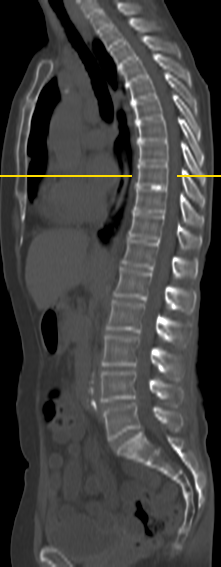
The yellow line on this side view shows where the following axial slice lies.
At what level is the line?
The line crosses the T9 vertebral body.
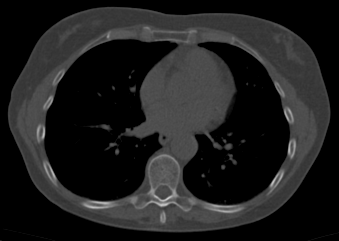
Axial CT, bone window.
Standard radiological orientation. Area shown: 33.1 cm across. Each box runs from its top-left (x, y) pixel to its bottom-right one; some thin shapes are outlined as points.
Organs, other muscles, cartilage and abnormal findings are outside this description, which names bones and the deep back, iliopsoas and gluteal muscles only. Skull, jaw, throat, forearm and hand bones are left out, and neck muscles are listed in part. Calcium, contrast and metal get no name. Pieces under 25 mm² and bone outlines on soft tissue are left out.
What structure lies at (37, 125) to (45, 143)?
Right 7th rib.
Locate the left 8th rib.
At (267, 170) to (283, 194).
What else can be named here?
Right 4th rib: (81, 33) to (108, 52)
Left 5th rib: (275, 82) to (283, 97)
Sternum: (151, 30) to (192, 41)
Left deep back muscles: (167, 207) to (211, 221)
Left 4th rib: (230, 38) to (262, 61)
Right 9th rib: (83, 201) to (119, 207) and (126, 195) to (137, 203)
Right deep back muscles: (121, 205) to (157, 221)
Right 5th rib: (52, 70) to (63, 84)
Left 6th rib: (284, 107) to (293, 123)
Right 8th rib: (44, 161) to (57, 186)
Left 9th rib: outline (190, 197) (207, 204) (239, 205) (243, 207) (233, 212) (214, 211) (201, 206) (199, 203) (191, 203)
Left 7th rib: (287, 139) to (294, 158)
Right 6th rib: (43, 96) to (52, 110)
Part of T8: (160, 210) to (165, 221)
T9 vertebra: (134, 155) to (191, 211)